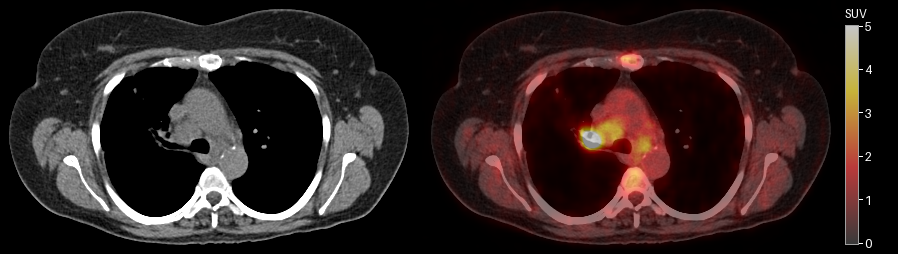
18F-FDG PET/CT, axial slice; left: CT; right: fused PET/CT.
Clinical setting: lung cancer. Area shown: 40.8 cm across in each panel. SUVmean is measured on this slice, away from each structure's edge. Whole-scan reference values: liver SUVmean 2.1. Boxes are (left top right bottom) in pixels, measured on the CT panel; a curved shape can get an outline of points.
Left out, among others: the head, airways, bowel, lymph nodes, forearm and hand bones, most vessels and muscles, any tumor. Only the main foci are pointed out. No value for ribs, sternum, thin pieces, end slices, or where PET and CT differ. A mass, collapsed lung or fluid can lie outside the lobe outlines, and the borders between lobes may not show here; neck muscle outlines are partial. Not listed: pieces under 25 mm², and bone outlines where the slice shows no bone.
Thoracic level.
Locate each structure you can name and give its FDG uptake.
| Structure | Location | Uptake |
|---|---|---|
| left lower lobe | (233 166 312 213) | SUVmean 0.3, well below the liver |
| right lower lobe | (105 146 201 216) | SUVmean 0.3, well below the liver |
| left upper lobe | (210 63 321 173) | SUVmean 0.3, well below the liver |
| right upper lobe | (100 68 202 173) | SUVmean 0.5, well below the liver |
| aorta | (188 89 225 136) and (219 146 247 177) | SUVmean 1.4, below the liver |
| left deep back muscles | (219 209 247 227) | SUVmean 0.6 |
| right deep back muscles | (183 211 210 228) | SUVmean 0.6 |
| left scapula | (320 153 355 213) | - |
| right scapula | (64 155 107 209) | - |
| sternum | (197 54 221 70) | - |
| vertebrae (parts of three levels) | (200 168 227 187) and (200 186 224 199) and (214 197 229 208) and (186 200 209 216) and (231 206 241 213) and (213 212 216 225) | - |
| right ribs | (153 60 169 65) and (103 74 122 94) and (93 125 99 156) and outline 108,188 137,214 156,218 176,212 189,201 197,188 199,196 178,219 145,224 126,214 114,201 | - |
| left ribs | (297 74 318 94) and (323 117 329 142) and outline 317,174 318,182 307,201 281,219 263,219 244,213 228,196 230,188 233,195 248,208 263,214 279,214 299,201 | - |
A focus of increased uptake lies in the chest, right of the midline, next to the right upper lobe, at (158 122 199 149); peak above SUV 5, the top of the scale.